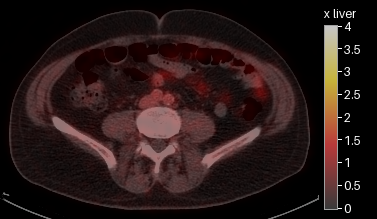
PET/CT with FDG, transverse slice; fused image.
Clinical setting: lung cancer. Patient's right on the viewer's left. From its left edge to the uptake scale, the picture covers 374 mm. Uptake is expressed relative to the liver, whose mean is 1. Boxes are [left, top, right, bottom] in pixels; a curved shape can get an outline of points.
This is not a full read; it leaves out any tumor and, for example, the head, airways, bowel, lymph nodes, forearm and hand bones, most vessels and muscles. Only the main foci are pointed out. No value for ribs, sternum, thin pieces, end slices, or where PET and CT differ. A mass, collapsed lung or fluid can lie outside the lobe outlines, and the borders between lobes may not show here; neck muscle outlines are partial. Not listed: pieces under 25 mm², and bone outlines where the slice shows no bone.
Lower abdomen, at the iliac crests.
| Structure | Location | Uptake |
|---|---|---|
| left common iliac artery | [163, 94, 173, 104] | - |
| right common iliac artery | [151, 89, 162, 100] | - |
| left deep back muscles | [162, 153, 203, 191] | mean uptake 0.3 times the liver's |
| right deep back muscles | [114, 152, 151, 191] | mean uptake 0.3 times the liver's |
| right gluteus medius | outline 69,136 91,147 99,157 94,157 72,145 68,140 | - |
| left psoas | [182, 111, 212, 141] | mean uptake 0.4 times the liver's |
| right psoas | [103, 111, 134, 139] | mean uptake 0.4 times the liver's |
| left ilium | outline 256,128 259,128 259,132 251,141 224,154 209,166 202,163 205,156 | - |
| right ilium | outline 53,118 61,120 109,150 115,161 114,167 109,168 104,158 88,144 57,128 | - |
| vertebra | [137, 107, 180, 138] and outline 144,146 149,146 156,153 160,153 168,146 171,146 173,152 162,158 155,172 156,163 142,152 | mean uptake 0.5 times the liver's |